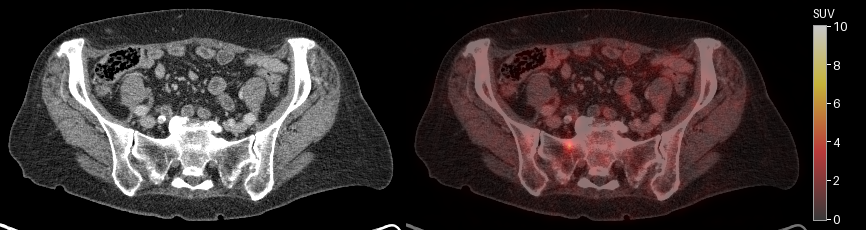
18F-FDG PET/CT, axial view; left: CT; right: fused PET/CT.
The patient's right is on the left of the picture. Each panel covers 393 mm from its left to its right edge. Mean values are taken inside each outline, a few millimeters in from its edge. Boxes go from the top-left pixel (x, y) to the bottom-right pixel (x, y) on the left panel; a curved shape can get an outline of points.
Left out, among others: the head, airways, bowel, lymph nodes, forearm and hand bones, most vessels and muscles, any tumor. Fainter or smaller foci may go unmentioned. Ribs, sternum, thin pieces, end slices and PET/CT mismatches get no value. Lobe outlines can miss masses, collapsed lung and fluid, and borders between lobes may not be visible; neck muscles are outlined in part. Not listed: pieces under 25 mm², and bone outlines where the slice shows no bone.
Pelvis.
On this slice:
Left iliac artery: (244, 114) to (255, 124)
Right iliac artery: (135, 106) to (148, 114)
Left iliac vein: (227, 122) to (246, 133)
Right iliac vein: (139, 115) to (154, 127)
Left paraspinal muscles: (201, 189) to (223, 198)
Right paraspinal muscles: (153, 185) to (184, 196)
Left gluteus maximus: (281, 154) to (312, 179)
Right gluteus maximus: (75, 154) to (109, 181); mean SUV 0.6
Left gluteus medius: (275, 72) to (337, 167); mean SUV 0.9
Right gluteus medius: (44, 91) to (111, 162); mean SUV 0.9
Left gluteus minimus: (301, 98) to (311, 108)
Right gluteus minimus: outline (62, 63) (66, 66) (67, 91) (86, 109) (87, 114) (72, 107) (62, 97) (59, 88) (59, 68)
Left psoas muscle: (242, 78) to (264, 110); mean SUV 1.2
Left iliacus muscle: outline (292, 74) (295, 75) (295, 90) (291, 104) (274, 121) (264, 125) (265, 117) (289, 90)
Right psoas muscle: (119, 77) to (148, 108); mean SUV 1.0
Right iliacus muscle: (92, 97) to (117, 121)
Left iliac bone: outline (292, 38) (305, 38) (311, 42) (306, 51) (311, 87) (305, 101) (290, 111) (278, 128) (272, 151) (271, 190) (261, 198) (252, 199) (244, 183) (253, 171) (250, 168) (255, 165) (253, 145) (256, 134) (272, 125) (295, 97) (295, 54) (289, 41); mean SUV 1.2
Right iliac bone: outline (75, 38) (83, 40) (81, 70) (89, 101) (108, 122) (132, 129) (129, 162) (140, 174) (141, 181) (131, 196) (125, 194) (113, 179) (113, 152) (107, 132) (68, 87) (70, 66) (68, 58) (59, 51) (62, 43); mean SUV 1.2
Sacrum: (132, 122) to (254, 187) and (172, 177) to (212, 188); mean SUV 1.6